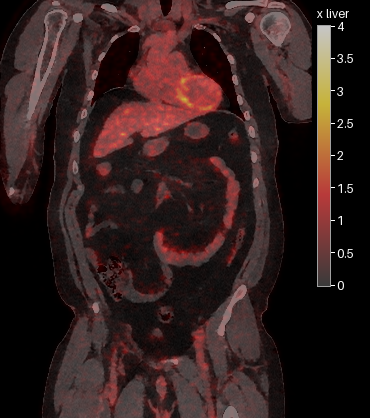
18F-FDG PET/CT, coronal slice; PET fused with CT.
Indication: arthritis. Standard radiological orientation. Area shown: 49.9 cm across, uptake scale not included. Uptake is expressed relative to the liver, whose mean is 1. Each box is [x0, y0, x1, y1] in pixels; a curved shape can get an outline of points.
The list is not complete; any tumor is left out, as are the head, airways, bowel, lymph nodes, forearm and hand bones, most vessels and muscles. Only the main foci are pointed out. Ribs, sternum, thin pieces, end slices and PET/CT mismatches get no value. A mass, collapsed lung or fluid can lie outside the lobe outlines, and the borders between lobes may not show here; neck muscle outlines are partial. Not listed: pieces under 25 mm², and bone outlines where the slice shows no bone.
The plane lies in the front part of the trunk.
On this slice:
- Liver: [93, 100, 195, 155]; mean uptake on this slice 1.0 times the whole liver's mean
- Middle lobe of the right lung: [91, 69, 128, 102]; about 0.2 x liver
- Upper lobe of the left lung: outline 196,29 206,30 214,36 228,59 235,97 243,117 231,110 229,96 224,92 222,85 205,73 194,57 191,49 191,35; about 0.2 x liver
- Upper lobe of the right lung: [98, 31, 137, 70]; about 0.2 x liver
- Stomach with its contents: [142, 136, 167, 155] and [185, 120, 209, 137]; about 0.5 x liver
- Left lobe of the thyroid: [169, 0, 181, 18]; about 0.5 x liver
- Right lobe of the thyroid: [149, 0, 160, 18]; about 0.5 x liver
- Heart muscle: outline 185,73 203,74 215,81 221,94 215,109 206,113 196,113 174,102 171,91 178,91 185,103 197,109 210,106 216,99 216,91 205,79 191,79 189,82 182,83 179,78; about 1.5 x liver
- Right atrium: [133, 66, 160, 99]; about 0.9 x liver
- Left ventricle: [171, 79, 215, 108]; about 1.1 x liver
- Right ventricle: [157, 90, 177, 105]; about 1.0 x liver
- Aorta: [147, 36, 177, 84]; about 1.0 x liver
- Left external iliac artery: [195, 327, 203, 339]
- Left external iliac or femoral vein: [194, 335, 203, 366]; about 0.8 x liver
- Pulmonary artery: [168, 51, 185, 72]; about 0.8 x liver
- Left gluteus medius: [235, 302, 255, 343]; about 0.2 x liver
- Left gluteus minimus: [227, 305, 241, 346]; about 0.2 x liver
- Left iliopsoas muscle: [204, 294, 231, 378]; about 0.2 x liver
- Left iliac bone: outline 240,284 245,284 246,291 232,305 228,321 224,324 223,336 220,336 217,329 236,288; about 0.5 x liver
- Left pubic bone near the pubic tubercle: [166, 359, 177, 363]
- Right iliac bone: [91, 300, 98, 313]
- Left clavicle: [227, 0, 268, 8]
- Right clavicle: [100, 3, 114, 10]
- Left femur: [222, 404, 238, 417]; about 0.2 x liver
- Left humerus: [260, 10, 290, 44]; about 0.3 x liver
- Right humerus: outline 52,6 59,6 65,11 66,22 57,36 55,53 50,69 43,81 34,107 29,114 30,93 35,79 38,55 44,39 44,14; about 0.3 x liver
- Left scapula: [268, 1, 284, 9] and [245, 10, 254, 20]; about 0.4 x liver
- Right scapula: [74, 13, 81, 20] and [51, 0, 59, 5]
- Right ribs: [127, 26, 138, 32] and [110, 35, 117, 42] and [98, 53, 104, 60] and [92, 70, 96, 79] and [88, 91, 93, 99] and [82, 110, 86, 117] and [74, 133, 78, 142] and [72, 161, 76, 173]
- Left ribs: [195, 24, 204, 29] and [213, 34, 219, 42] and [227, 55, 234, 63] and [232, 75, 237, 84] and [236, 95, 241, 104] and [244, 111, 248, 119] and [249, 126, 253, 137] and [251, 151, 256, 162] and [253, 178, 257, 187]